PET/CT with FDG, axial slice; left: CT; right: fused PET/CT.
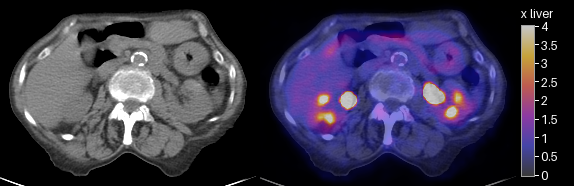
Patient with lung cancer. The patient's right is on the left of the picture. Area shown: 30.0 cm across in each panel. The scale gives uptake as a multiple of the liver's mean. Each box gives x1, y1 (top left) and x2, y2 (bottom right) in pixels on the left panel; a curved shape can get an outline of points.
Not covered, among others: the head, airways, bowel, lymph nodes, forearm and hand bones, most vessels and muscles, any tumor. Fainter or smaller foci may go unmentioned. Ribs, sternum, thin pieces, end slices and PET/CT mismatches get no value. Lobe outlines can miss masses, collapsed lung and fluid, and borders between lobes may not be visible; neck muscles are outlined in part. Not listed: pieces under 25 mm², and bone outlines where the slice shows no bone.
Abdominal level.
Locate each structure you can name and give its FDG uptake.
[{"structure": "left kidney", "location": "x1=168 y1=80 x2=211 y2=121", "uptake": "mean uptake 2.8 times the liver's"}, {"structure": "right kidney", "location": "x1=66 y1=93 x2=92 y2=120", "uptake": "above 4 times the liver's mean, the top of the scale"}, {"structure": "liver", "location": "x1=25 y1=34 x2=91 y2=126 and x1=148 y1=21 x2=193 y2=43", "uptake": "here 1.1 times the whole liver's mean outside the focus"}, {"structure": "pancreas", "location": "outline 134,40 162,48 165,53 166,62 159,61 148,47 141,44 129,43"}, {"structure": "stomach", "location": "x1=174 y1=44 x2=207 y2=73", "uptake": "mean uptake 1.1 times the liver's"}, {"structure": "aorta", "location": "x1=131 y1=52 x2=147 y2=65"}, {"structure": "left deep back muscles", "location": "x1=135 y1=121 x2=181 y2=155", "uptake": "mean uptake 0.5 times the liver's"}, {"structure": "right deep back muscles", "location": "x1=68 y1=121 x2=121 y2=159", "uptake": "mean uptake 0.5 times the liver's"}, {"structure": "left psoas", "location": "x1=155 y1=86 x2=165 y2=108"}, {"structure": "right psoas", "location": "x1=95 y1=88 x2=105 y2=107"}, {"structure": "vertebrae (parts of two levels)", "location": "x1=110 y1=87 x2=126 y2=99 and x1=131 y1=91 x2=151 y2=100 and x1=109 y1=103 x2=122 y2=118 and x1=140 y1=105 x2=152 y2=120 and outline 121,110 129,117 138,112 142,115 141,119 133,122 129,132 131,140 127,144 123,141 125,124 118,117"}, {"structure": "right ribs", "location": "x1=39 y1=49 x2=47 y2=58 and x1=20 y1=65 x2=24 y2=82 and x1=25 y1=111 x2=34 y2=124 and x1=62 y1=135 x2=72 y2=139"}, {"structure": "left ribs", "location": "x1=215 y1=52 x2=223 y2=62 and x1=230 y1=66 x2=234 y2=77 and x1=230 y1=93 x2=233 y2=101 and x1=210 y1=117 x2=217 y2=121"}]
On PET there is increased uptake at x1=163 y1=82 x2=185 y2=105 and x1=184 y1=90 x2=204 y2=119, in or next to the left kidney (highest among them: peak above 4 times the liver's mean, the top of the scale). On PET there is increased uptake at x1=55 y1=111 x2=75 y2=126 and x1=79 y1=91 x2=96 y2=109, in or next to the right kidney (highest among them: peak above 4 times the liver's mean, the top of the scale).
Focal uptake over the liver, at x1=56 y1=93 x2=69 y2=106: peak above 4 times the liver's mean, the top of the scale.